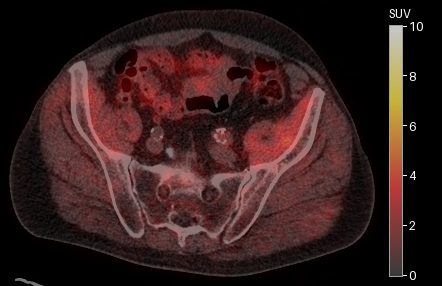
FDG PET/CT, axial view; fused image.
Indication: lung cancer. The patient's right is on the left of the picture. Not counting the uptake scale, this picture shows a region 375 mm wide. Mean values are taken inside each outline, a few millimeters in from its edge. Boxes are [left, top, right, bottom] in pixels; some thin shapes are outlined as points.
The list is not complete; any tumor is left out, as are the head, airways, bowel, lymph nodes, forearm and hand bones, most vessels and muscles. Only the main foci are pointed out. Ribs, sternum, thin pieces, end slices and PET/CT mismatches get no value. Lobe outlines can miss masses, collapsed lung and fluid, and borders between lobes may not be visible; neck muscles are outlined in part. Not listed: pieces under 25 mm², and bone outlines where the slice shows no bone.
Pelvic level.
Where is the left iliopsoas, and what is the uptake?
At [243, 93, 310, 162]; SUVmean about 2.6.
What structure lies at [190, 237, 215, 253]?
Left deep back muscles, SUVmean about 0.8.
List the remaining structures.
Right gluteus minimus: outline 63,83 67,83 68,87 70,116 92,150 92,157 71,139 63,126 57,100; SUVmean about 1.4
Left iliac vein: [211, 146, 236, 163]; SUVmean about 1.1
Left ilium: outline 315,88 325,93 311,147 303,158 280,175 248,230 227,244 224,237 237,216 250,168 277,159 292,144 303,124; SUVmean about 1.3
Left gluteus medius: outline 339,121 346,126 349,141 349,168 341,183 329,191 281,208 266,209 266,203 277,189 309,169 327,152 331,132; SUVmean about 1.1
Left gluteus minimus: outline 323,103 329,104 336,113 336,123 326,145 309,166 286,177 286,170 304,157 313,145; SUVmean about 1.3
Right gluteus maximus: [49, 180, 118, 239]; SUVmean about 0.8
Right ilium: outline 80,60 87,71 91,125 106,146 128,157 128,178 142,223 142,234 137,237 131,236 118,219 102,163 72,119 69,68; SUVmean about 1.2
Right iliac artery: [151, 126, 162, 139]
Left gluteus maximus: [239, 200, 338, 256]; SUVmean about 1.2
Sacrum: [129, 162, 248, 245]; SUVmean about 1.0
Right deep back muscles: [148, 229, 176, 249]; SUVmean about 1.0
Right iliopsoas: [89, 84, 141, 151]; SUVmean about 2.0
Left iliac artery: [214, 129, 232, 143]
Right iliac vein: [146, 137, 161, 152]
Right gluteus medius: [40, 109, 105, 196]; SUVmean about 1.1